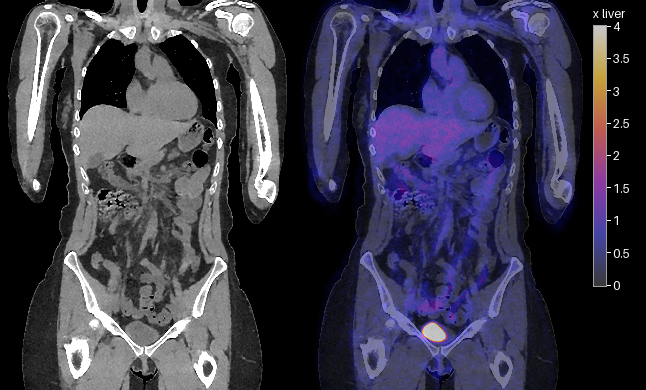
FDG PET/CT, coronal reformat; left: CT; right: fused PET/CT.
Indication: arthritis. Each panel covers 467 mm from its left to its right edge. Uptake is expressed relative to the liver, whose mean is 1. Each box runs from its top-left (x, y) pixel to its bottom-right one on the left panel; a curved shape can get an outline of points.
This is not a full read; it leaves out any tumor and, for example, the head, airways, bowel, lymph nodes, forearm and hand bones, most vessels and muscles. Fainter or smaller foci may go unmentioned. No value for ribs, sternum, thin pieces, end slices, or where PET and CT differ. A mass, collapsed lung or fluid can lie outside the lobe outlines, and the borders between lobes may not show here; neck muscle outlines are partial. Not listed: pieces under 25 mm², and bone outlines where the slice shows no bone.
The plane lies in the front part of the trunk.
| Structure | Location | Uptake |
|---|---|---|
| urinary bladder | (125, 321) to (158, 344) | peak above 4 times the liver's mean, the top of the scale |
| gallbladder | (87, 152) to (103, 168) | mean uptake 0.6 times the liver's |
| liver | (79, 105) to (189, 164) | here 1.1 times the whole liver's mean |
| right middle lobe | (79, 77) to (129, 115) | mean uptake 0.2 times the liver's |
| left upper lobe | (160, 35) to (215, 121) | mean uptake 0.2 times the liver's |
| right upper lobe | (85, 39) to (136, 79) | mean uptake 0.2 times the liver's |
| pancreas | outline (158, 150) (163, 150) (163, 154) (157, 161) (148, 164) (141, 171) (136, 173) (132, 171) (128, 174) (126, 171) (134, 170) (139, 161) (144, 159) (144, 156) | mean uptake 0.8 times the liver's |
| stomach | (168, 120) to (202, 158) | mean uptake 0.4 times the liver's |
| left thyroid lobe | (142, 0) to (153, 16) | - |
| right thyroid lobe | (132, 0) to (141, 18) | - |
| myocardium | outline (171, 79) (182, 81) (193, 90) (197, 100) (197, 108) (191, 118) (175, 118) (163, 106) (159, 90) (163, 81) | mean uptake 0.6 times the liver's |
| right atrium | (125, 77) to (144, 110) | mean uptake 0.8 times the liver's |
| left ventricle | (169, 85) to (193, 115) | mean uptake 0.8 times the liver's |
| right ventricle | (141, 67) to (174, 118) | mean uptake 0.8 times the liver's |
| aorta | (135, 46) to (150, 76) and (147, 211) to (157, 230) | mean uptake 0.9 times the liver's |
| left iliac artery | (169, 292) to (172, 301) and (161, 262) to (165, 268) | - |
| left common iliac artery | (151, 236) to (151, 245) | - |
| right common iliac artery | (137, 235) to (147, 255) | - |
| right iliac artery | (112, 292) to (118, 299) | - |
| left external iliac or femoral vein | (169, 302) to (176, 316) | - |
| right external iliac or femoral vein | (112, 300) to (118, 313) | - |
| pulmonary artery | (152, 56) to (169, 69) | mean uptake 0.8 times the liver's |
| left gluteus medius | (208, 272) to (227, 330) | mean uptake 0.3 times the liver's |
| right gluteus medius | (58, 269) to (73, 331) | mean uptake 0.3 times the liver's |
| left gluteus minimus | (205, 284) to (216, 313) and (213, 325) to (215, 330) | mean uptake 0.4 times the liver's |
| right gluteus minimus | (72, 274) to (83, 316) | mean uptake 0.3 times the liver's |
| left iliopsoas | outline (210, 267) (207, 280) (195, 295) (190, 308) (183, 315) (178, 315) (173, 303) (173, 279) (176, 279) (180, 288) (184, 290) (199, 280) and (188, 329) to (205, 355) | mean uptake 0.3 times the liver's |
| right iliopsoas | (82, 265) to (119, 311) | mean uptake 0.3 times the liver's |
| left ilium, acetabulum and pubic bone | outline (215, 257) (221, 257) (226, 268) (210, 282) (205, 294) (202, 313) (198, 316) (190, 316) (185, 328) (177, 335) (169, 336) (150, 355) (145, 354) (145, 347) (154, 344) (175, 322) (191, 314) (194, 300) (213, 270) | mean uptake 0.5 times the liver's |
| right ilium, acetabulum and pubic bone | outline (70, 251) (75, 252) (78, 268) (85, 277) (99, 309) (111, 317) (134, 344) (142, 347) (142, 354) (136, 355) (121, 335) (112, 334) (104, 328) (98, 317) (87, 309) (79, 277) (64, 261) (65, 256) | mean uptake 0.5 times the liver's |
| left clavicle | (205, 0) to (235, 9) and (151, 26) to (160, 38) | mean uptake 0.4 times the liver's |
| right clavicle | (120, 25) to (135, 38) and (86, 11) to (101, 20) | - |
| left femur | (194, 351) to (215, 386) | mean uptake 0.3 times the liver's |
| right femur | (65, 337) to (89, 378) and (90, 317) to (98, 326) | mean uptake 0.3 times the liver's |
| left humerus | (249, 75) to (271, 191) and (232, 11) to (252, 35) | mean uptake 0.3 times the liver's |
| right humerus | outline (44, 10) (50, 10) (57, 16) (59, 29) (53, 37) (50, 51) (48, 52) (36, 125) (30, 141) (27, 134) (27, 121) (32, 96) (32, 82) (34, 81) (35, 59) (37, 58) (37, 30) (35, 29) (34, 21) (40, 11) and (32, 179) to (38, 189) | mean uptake 0.2 times the liver's |
| left scapula | (216, 6) to (234, 29) and (238, 0) to (253, 6) | mean uptake 0.7 times the liver's |
| right scapula | (65, 14) to (71, 20) and (45, 4) to (50, 9) | - |
| right ribs | (107, 31) to (113, 38) and (94, 46) to (99, 53) and (82, 66) to (85, 75) and (77, 90) to (80, 99) and (75, 111) to (78, 119) and (74, 126) to (78, 136) and (73, 145) to (78, 154) and (79, 167) to (86, 179) and (82, 182) to (86, 193) | - |
| left ribs | (170, 30) to (180, 35) and (191, 40) to (197, 46) and (206, 59) to (210, 65) and (213, 79) to (217, 88) and (217, 100) to (220, 110) and (217, 119) to (221, 128) and (218, 137) to (221, 148) and (214, 162) to (219, 174) and (210, 181) to (216, 191) | - |
Increased uptake in or close to the urinary bladder lies at (125, 322) to (149, 341); peak above 4 times the liver's mean, the top of the scale.